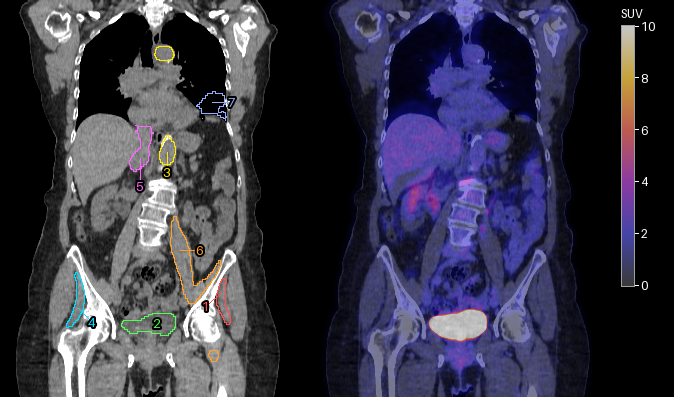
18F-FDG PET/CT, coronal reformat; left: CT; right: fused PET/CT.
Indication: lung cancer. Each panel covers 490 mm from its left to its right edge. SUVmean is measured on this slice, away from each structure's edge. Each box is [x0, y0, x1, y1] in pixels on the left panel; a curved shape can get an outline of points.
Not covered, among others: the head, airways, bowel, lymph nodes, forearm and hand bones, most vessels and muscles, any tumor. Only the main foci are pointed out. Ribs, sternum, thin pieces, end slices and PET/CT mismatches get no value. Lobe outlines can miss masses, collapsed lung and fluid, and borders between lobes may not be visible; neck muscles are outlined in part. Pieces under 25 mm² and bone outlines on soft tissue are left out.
The plane lies in the middle of the trunk.
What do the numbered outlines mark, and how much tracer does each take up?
1: left gluteus minimus, SUVmean 0.8
2: urinary bladder, peak above SUV 10, the top of the scale
3: aorta, SUVmean 2.1, similar to the liver
4: right gluteus minimus, SUVmean 0.8
5: inferior vena cava, SUVmean 2.3, similar to the liver
6: left iliopsoas, SUVmean 1.0
7: left lower lobe, SUVmean 0.6, well below the liver
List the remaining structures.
Left adrenal gland: [178, 153, 184, 173]
Right kidney: [91, 186, 116, 231]
Liver: [72, 114, 139, 205] and [149, 144, 150, 150]; SUVmean 2.4
Right lower lobe: [76, 95, 127, 127]; SUVmean 1.1, below the liver
Right middle lobe: [79, 84, 130, 104]; SUVmean 0.7, well below the liver
Left upper lobe: [161, 14, 225, 104] and [219, 105, 225, 111]; SUVmean 0.5, well below the liver
Right upper lobe: [79, 14, 147, 90]; SUVmean 0.5, well below the liver
Pancreas: [190, 163, 196, 171]
Stomach: [176, 132, 200, 154]; SUVmean 2.4, similar to the liver
Myocardium: [171, 100, 196, 127]; SUVmean 1.4, below the liver
Left atrium: [140, 88, 179, 120]; SUVmean 1.8, below the liver
Right atrium: [128, 105, 150, 125]; SUVmean 1.9, below the liver
Left ventricle: [173, 104, 187, 122]; SUVmean 2.0, below the liver
Left iliac artery: [158, 253, 164, 259]
Right iliac artery: [131, 256, 147, 266] and [122, 278, 125, 284]
Left common iliac vein: [143, 251, 157, 259]
Left external iliac vein: [180, 295, 186, 306]
Right common iliac vein: [132, 246, 142, 255]; SUVmean 2.3, similar to the liver
Right external iliac vein: [113, 293, 120, 305]
Portal and splenic vein: [189, 156, 195, 166]
Pulmonary artery: [127, 65, 176, 85]; SUVmean 1.8, below the liver
Left gluteus medius: [227, 263, 243, 322]; SUVmean 0.8
Right gluteus medius: [49, 258, 73, 335]; SUVmean 0.9
Right iliopsoas: outline 138,199 139,212 136,216 135,231 128,262 112,298 108,303 105,303 87,277 85,267 94,278 103,279 104,281 109,280 112,271 113,253 119,235 128,214; SUVmean 0.8
Left ilium and acetabulum: outline 226,249 232,251 234,262 223,272 218,283 212,300 215,313 211,317 202,315 193,320 191,324 187,325 187,336 185,336 183,331 185,318 191,307 207,291 208,286 216,277; SUVmean 1.3
Left inferior pubic (ischiopubic) ramus: [165, 353, 173, 366]
Right ilium and acetabulum: outline 71,246 76,246 78,249 86,277 111,313 114,323 114,338 112,338 111,328 103,320 85,319 84,317 87,299 79,271 72,258 67,255; SUVmean 1.2
Right inferior pubic (ischiopubic) ramus: [128, 355, 132, 366]
Left clavicle: [209, 11, 223, 18]
Right clavicle: [90, 12, 98, 18]
Left femur: [191, 316, 219, 343] and [216, 385, 226, 396]; SUVmean 0.6
Right femur: [58, 316, 108, 396]; SUVmean 0.7
Left humerus: [240, 16, 254, 32]
Right humerus: [45, 11, 69, 38]; SUVmean 0.3
Left scapula: [233, 23, 248, 55] and [242, 5, 254, 15] and [221, 14, 228, 24]; SUVmean 1.2
Right scapula: [57, 32, 70, 43] and [77, 14, 82, 22]
Vertebrae (parts of 7 levels): [145, 0, 164, 4] and [145, 4, 164, 17] and [148, 18, 161, 25] and [150, 179, 169, 183] and [149, 186, 175, 206] and [138, 204, 168, 226] and [139, 225, 162, 245]; SUVmean 2.2
Right ribs: [140, 7, 142, 10] and [109, 14, 120, 24] and [90, 32, 98, 38] and [79, 46, 84, 52] and [75, 58, 79, 64] and [74, 72, 78, 80] and [74, 88, 78, 99] and [73, 109, 76, 118] and [70, 132, 74, 143] and [68, 158, 71, 168] and [71, 183, 74, 190]
Left ribs: [168, 5, 170, 10] and [186, 12, 197, 22] and [208, 28, 215, 34] and [219, 39, 224, 45] and [223, 49, 228, 57] and [226, 65, 229, 73] and [225, 81, 229, 90] and [225, 98, 229, 110] and [227, 123, 231, 136] and [235, 149, 239, 161] and [237, 177, 240, 187]
Increased uptake in or close to the right kidney lies at [99, 190, 108, 206]; peak SUV 5.4 in this picture.
Further areas of uptake in the abdomen or pelvis: [119, 199, 126, 208]; peak SUV 4.7 in this picture.